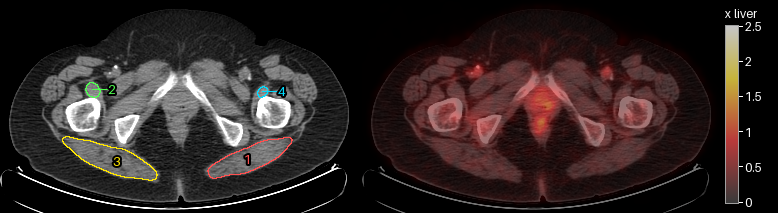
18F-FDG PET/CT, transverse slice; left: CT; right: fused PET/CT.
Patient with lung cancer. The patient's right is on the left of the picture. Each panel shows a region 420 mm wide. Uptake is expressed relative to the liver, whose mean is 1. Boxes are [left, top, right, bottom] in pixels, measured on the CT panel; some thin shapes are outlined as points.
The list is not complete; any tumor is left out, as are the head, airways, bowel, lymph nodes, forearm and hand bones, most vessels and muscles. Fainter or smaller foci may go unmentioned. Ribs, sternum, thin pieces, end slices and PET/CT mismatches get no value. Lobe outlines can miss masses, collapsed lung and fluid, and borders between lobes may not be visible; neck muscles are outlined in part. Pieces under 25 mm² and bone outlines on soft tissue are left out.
Pelvic level.
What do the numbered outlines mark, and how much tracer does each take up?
1: left gluteus maximus, mean uptake 0.2 times the liver's
2: right iliopsoas
3: right gluteus maximus, mean uptake 0.3 times the liver's
4: left iliopsoas
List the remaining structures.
Left ischium: [214, 114, 242, 145]; mean uptake 0.4 times the liver's
Left pubic bone: outline 185,74 190,75 210,104 211,109 208,110 183,83 182,78
Right ischium: [115, 114, 138, 143]; mean uptake 0.6 times the liver's
Right pubic bone: outline 170,74 174,74 177,79 176,82 162,96 157,99 152,99 158,88 167,80
Left femur: [257, 96, 290, 128]; mean uptake 0.4 times the liver's
Right femur: [65, 97, 100, 132]; mean uptake 0.5 times the liver's